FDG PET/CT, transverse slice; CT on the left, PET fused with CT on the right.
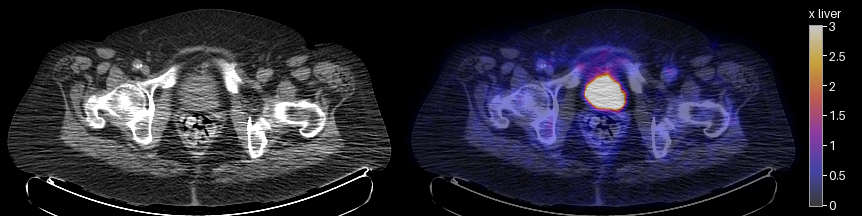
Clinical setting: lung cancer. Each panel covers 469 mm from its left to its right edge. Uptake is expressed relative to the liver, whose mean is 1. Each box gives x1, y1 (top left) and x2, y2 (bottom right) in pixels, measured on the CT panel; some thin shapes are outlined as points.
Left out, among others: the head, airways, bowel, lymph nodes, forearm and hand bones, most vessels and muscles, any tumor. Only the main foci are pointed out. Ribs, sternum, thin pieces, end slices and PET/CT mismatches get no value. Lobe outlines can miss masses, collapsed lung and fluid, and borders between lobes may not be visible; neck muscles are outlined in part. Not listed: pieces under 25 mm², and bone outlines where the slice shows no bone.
The slice passes through the pelvis.
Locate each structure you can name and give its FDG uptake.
Urinary bladder x1=180 y1=74 x2=217 y2=103: peak above 3 times the liver's mean, the top of the scale. The left femoral artery is at x1=266 y1=69 x2=272 y2=76. Right femoral artery: x1=133 y1=60 x2=141 y2=68. Left femoral vein: x1=256 y1=70 x2=266 y2=81. Right femoral vein at x1=141 y1=65 x2=149 y2=74. The left gluteus maximus is at outline 330,131 335,134 337,145 331,153 314,163 254,181 225,184 217,179 217,170 222,165 259,161 278,151 312,143, mean uptake 0.2 times the liver's. Right gluteus maximus, outline 71,123 77,124 94,137 174,164 179,172 173,176 129,172 87,154 67,141 65,132, mean uptake 0.3 times the liver's. Right gluteus medius: x1=71 y1=95 x2=84 y2=118. Left iliopsoas x1=278 y1=81 x2=297 y2=97: mean uptake 0.3 times the liver's. Right iliopsoas at x1=108 y1=67 x2=125 y2=82. Left ischium, x1=247 y1=118 x2=268 y2=158, mean uptake 0.5 times the liver's. Left superior pubic ramus: x1=226 y1=64 x2=240 y2=92. Right acetabulum, superior pubic ramus and ischium, outline 173,67 174,83 165,88 157,88 152,95 154,109 150,124 151,139 147,144 139,143 126,124 149,103 146,93 137,84 157,78, mean uptake 0.7 times the liver's. Left femur, x1=273 y1=101 x2=325 y2=136, mean uptake 0.3 times the liver's. The right femur is at x1=85 y1=83 x2=144 y2=127, mean uptake 0.5 times the liver's.